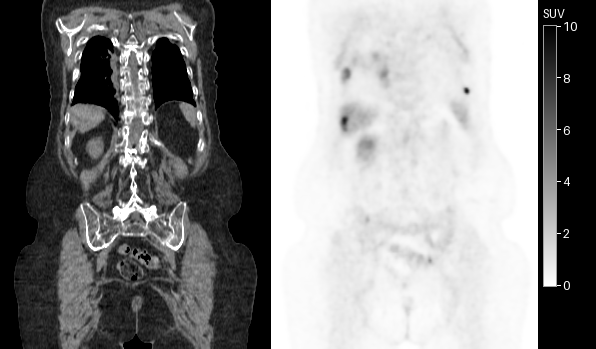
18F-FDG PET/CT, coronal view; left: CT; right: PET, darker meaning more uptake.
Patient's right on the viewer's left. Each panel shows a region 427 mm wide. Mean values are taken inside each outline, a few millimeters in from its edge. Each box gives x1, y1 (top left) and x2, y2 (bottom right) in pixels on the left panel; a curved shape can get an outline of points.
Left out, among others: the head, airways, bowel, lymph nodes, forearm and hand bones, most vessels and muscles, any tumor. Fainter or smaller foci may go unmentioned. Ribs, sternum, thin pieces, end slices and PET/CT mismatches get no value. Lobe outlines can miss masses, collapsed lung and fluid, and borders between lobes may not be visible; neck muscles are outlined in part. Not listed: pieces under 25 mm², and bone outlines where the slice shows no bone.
The plane lies in the back part of the trunk.
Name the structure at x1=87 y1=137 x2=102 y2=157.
Right kidney.
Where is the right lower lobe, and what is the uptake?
At x1=72 y1=37 x2=117 y2=118; SUVmean 1.0, well below the liver.
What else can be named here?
Left gluteus maximus: x1=171 y1=224 x2=213 y2=348; SUVmean 0.8
Right scapula: outline 59,19 61,24 68,30 77,28 83,21 79,31 75,32 70,39 70,52 68,55 69,39 64,32 59,31 56,24
Left ilium: x1=166 y1=202 x2=185 y2=250; SUVmean 1.4
Spleen: x1=179 y1=103 x2=195 y2=125; SUVmean 2.4, similar to the liver
Left ribs: x1=160 y1=33 x2=182 y2=41 and x1=148 y1=37 x2=156 y2=45 and x1=180 y1=47 x2=187 y2=57 and x1=143 y1=53 x2=148 y2=64 and x1=143 y1=67 x2=147 y2=74 and x1=187 y1=68 x2=192 y2=78 and x1=145 y1=81 x2=148 y2=88 and x1=193 y1=88 x2=197 y2=97 and x1=147 y1=96 x2=150 y2=104 and x1=198 y1=112 x2=201 y2=122 and x1=149 y1=116 x2=151 y2=122 and x1=152 y1=139 x2=159 y2=145 and x1=198 y1=140 x2=203 y2=150
Sacrum: x1=99 y1=214 x2=170 y2=246; SUVmean 1.2
Right ribs: x1=88 y1=26 x2=102 y2=31 and x1=77 y1=37 x2=86 y2=45 and x1=112 y1=37 x2=118 y2=45 and x1=74 y1=53 x2=80 y2=62 and x1=119 y1=54 x2=122 y2=64 and x1=120 y1=68 x2=122 y2=74 and x1=73 y1=70 x2=77 y2=81 and x1=120 y1=79 x2=123 y2=88 and x1=69 y1=91 x2=72 y2=101 and x1=121 y1=98 x2=123 y2=102 and x1=65 y1=114 x2=68 y2=124 and x1=65 y1=137 x2=67 y2=146
Liver: x1=71 y1=103 x2=103 y2=132; SUVmean 2.8
Left lower lobe: x1=152 y1=39 x2=194 y2=106; SUVmean 0.7, well below the liver
Right gluteus maximus: x1=58 y1=228 x2=97 y2=348; SUVmean 0.8
Right deep back muscles: x1=96 y1=165 x2=125 y2=208 and x1=111 y1=18 x2=128 y2=41; SUVmean 0.8
Right gluteus medius: x1=74 y1=209 x2=84 y2=238; SUVmean 0.8
Left scapula: x1=187 y1=25 x2=192 y2=38 and x1=176 y1=16 x2=184 y2=25
Left deep back muscles: x1=138 y1=153 x2=174 y2=202 and x1=134 y1=19 x2=150 y2=41; SUVmean 0.8
Vertebrae (parts of 14 levels): x1=130 y1=26 x2=132 y2=32 and x1=127 y1=35 x2=136 y2=45 and x1=118 y1=42 x2=148 y2=55 and x1=124 y1=54 x2=128 y2=67 and x1=137 y1=54 x2=141 y2=64 and x1=138 y1=70 x2=143 y2=81 and x1=123 y1=72 x2=130 y2=85 and x1=138 y1=84 x2=144 y2=95 and x1=124 y1=86 x2=134 y2=99 and x1=138 y1=98 x2=147 y2=111 and x1=124 y1=100 x2=135 y2=113 and x1=124 y1=114 x2=133 y2=127 and x1=140 y1=114 x2=148 y2=125 and x1=123 y1=126 x2=128 y2=138 and x1=140 y1=130 x2=147 y2=141 and x1=115 y1=139 x2=142 y2=167 and x1=141 y1=142 x2=148 y2=152 and x1=119 y1=156 x2=123 y2=164 and x1=143 y1=160 x2=145 y2=166 and x1=130 y1=161 x2=135 y2=174 and x1=130 y1=175 x2=136 y2=190 and x1=122 y1=191 x2=141 y2=208 and outline 133,203 136,203 141,209 149,209 150,207 150,209 145,215 142,211 138,211 137,209 133,209 126,215 122,215 121,212 116,208 129,209; SUVmean 1.2
Right ilium: x1=80 y1=203 x2=103 y2=250; SUVmean 1.4
Left gluteus medius: x1=185 y1=212 x2=192 y2=234; SUVmean 0.7
A focus of increased uptake lies at the edge of a right rib, at x1=73 y1=68 x2=78 y2=76; peak SUV 5.4 in this picture.
Further areas of uptake in the abdomen or pelvis: x1=69 y1=116 x2=76 y2=129; peak SUV 8.8 in this picture.